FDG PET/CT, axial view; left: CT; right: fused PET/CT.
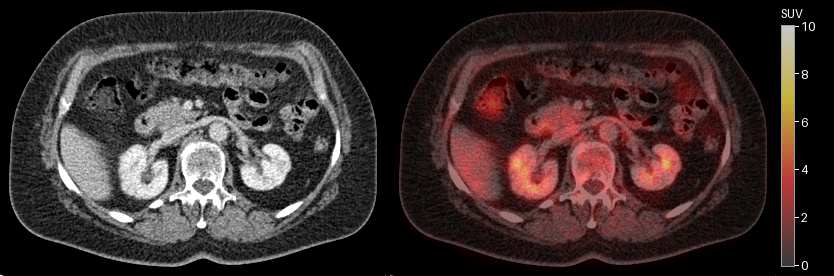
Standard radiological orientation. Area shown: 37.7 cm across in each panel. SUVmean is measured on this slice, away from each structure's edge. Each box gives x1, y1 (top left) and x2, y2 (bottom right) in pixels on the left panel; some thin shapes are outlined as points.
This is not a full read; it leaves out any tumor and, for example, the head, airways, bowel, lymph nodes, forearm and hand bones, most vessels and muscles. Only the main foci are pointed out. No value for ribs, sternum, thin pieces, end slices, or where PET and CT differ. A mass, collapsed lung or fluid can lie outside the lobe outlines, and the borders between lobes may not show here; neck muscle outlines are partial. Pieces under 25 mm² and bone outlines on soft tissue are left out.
The slice passes through the abdomen.
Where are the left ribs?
At x1=333 y1=129 x2=339 y2=163 and x1=277 y1=201 x2=303 y2=216.
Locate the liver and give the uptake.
At x1=60 y1=124 x2=110 y2=199; SUVmean 2.2.
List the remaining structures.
Right ribs: x1=62 y1=100 x2=69 y2=111 and x1=59 y1=163 x2=76 y2=191 and x1=150 y1=200 x2=161 y2=206 and x1=110 y1=212 x2=130 y2=220
Inferior vena cava: x1=162 y1=124 x2=189 y2=140; SUVmean 2.9
Left deep back muscles: x1=208 y1=203 x2=267 y2=240; SUVmean 1.3
Aorta: x1=208 y1=121 x2=227 y2=140; SUVmean 1.9
Right kidney: x1=119 y1=144 x2=167 y2=199; SUVmean 3.8
Right deep back muscles: x1=140 y1=204 x2=196 y2=239; SUVmean 1.1
Left psoas: x1=228 y1=170 x2=232 y2=182
Left kidney: x1=240 y1=144 x2=290 y2=189; SUVmean 3.4
Pancreas: x1=156 y1=100 x2=193 y2=129; SUVmean 2.4
Vertebrae (parts of two levels): x1=170 y1=143 x2=235 y2=208 and x1=197 y1=220 x2=204 y2=226; SUVmean 2.8
Right psoas: x1=173 y1=170 x2=178 y2=182
On PET there is increased uptake at x1=272 y1=157 x2=279 y2=167, in or next to the left kidney (peak SUV 5.9 in this picture). Increased uptake in or close to the right kidney lies at x1=123 y1=159 x2=134 y2=173 and x1=136 y1=184 x2=145 y2=189; highest among them: peak SUV 5.5 in this picture.